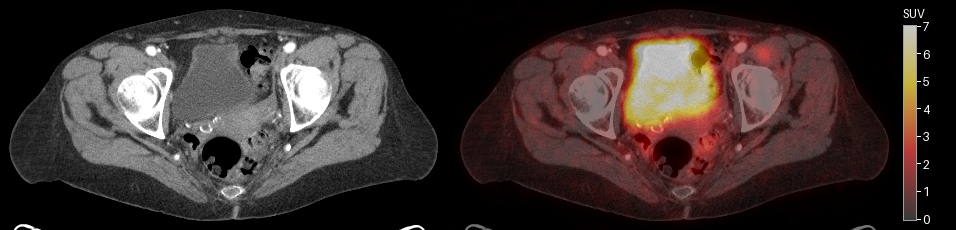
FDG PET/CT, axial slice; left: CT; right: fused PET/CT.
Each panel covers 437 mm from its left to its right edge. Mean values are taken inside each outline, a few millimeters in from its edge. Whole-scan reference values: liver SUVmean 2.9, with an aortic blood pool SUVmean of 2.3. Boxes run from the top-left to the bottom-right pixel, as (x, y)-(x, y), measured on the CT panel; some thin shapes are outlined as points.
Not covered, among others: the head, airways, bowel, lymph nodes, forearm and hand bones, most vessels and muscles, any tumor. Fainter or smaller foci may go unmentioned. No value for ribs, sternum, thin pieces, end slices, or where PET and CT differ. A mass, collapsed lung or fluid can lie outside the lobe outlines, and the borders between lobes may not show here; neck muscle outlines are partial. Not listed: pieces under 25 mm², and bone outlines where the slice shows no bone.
The slice passes through the pelvis.
Structures:
Urinary bladder: (174, 43)-(256, 120); peak above SUV 7, the top of the scale
Left external iliac or femoral artery: (284, 42)-(296, 52)
Right external iliac or femoral artery: (146, 46)-(156, 55)
Left external iliac or femoral vein: (275, 50)-(286, 68)
Right external iliac or femoral vein: (157, 52)-(168, 63)
Left gluteus maximus: outline (372, 119) (377, 124) (377, 141) (370, 151) (324, 163) (276, 191) (261, 191) (263, 182) (275, 170) (307, 147) (329, 133) (350, 129); SUVmean 0.6
Right gluteus maximus: outline (78, 133) (122, 139) (171, 162) (202, 189) (202, 200) (187, 197) (139, 169) (90, 160) (78, 149); SUVmean 0.7
Left gluteus medius: (338, 61)-(380, 126); SUVmean 0.8
Right gluteus medius: (64, 84)-(105, 134); SUVmean 0.8
Left gluteus minimus: outline (349, 59) (356, 62) (353, 83) (336, 114) (324, 117) (327, 107) (337, 95) (344, 64); SUVmean 0.6
Right gluteus minimus: outline (98, 92) (112, 111) (122, 116) (128, 125) (115, 125) (97, 111) (93, 105) (93, 98)
Left iliopsoas: (294, 38)-(339, 63); SUVmean 1.5
Right iliopsoas: (109, 47)-(149, 69); SUVmean 1.0
Left ilium and acetabulum: (280, 64)-(330, 131); SUVmean 0.7
Right hip bone around the acetabulum: (127, 67)-(171, 138); SUVmean 0.7
Coccyx or lowest sacrum: (221, 186)-(243, 197)
Left femur: (296, 70)-(331, 104)
Right femur: (117, 74)-(157, 114); SUVmean 0.4